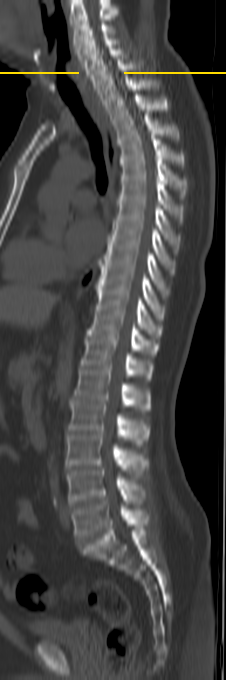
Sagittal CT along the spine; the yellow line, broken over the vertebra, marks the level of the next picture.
The slice is at C6.
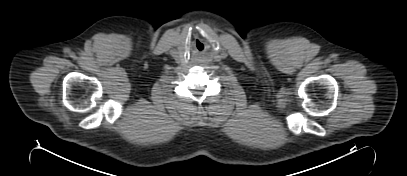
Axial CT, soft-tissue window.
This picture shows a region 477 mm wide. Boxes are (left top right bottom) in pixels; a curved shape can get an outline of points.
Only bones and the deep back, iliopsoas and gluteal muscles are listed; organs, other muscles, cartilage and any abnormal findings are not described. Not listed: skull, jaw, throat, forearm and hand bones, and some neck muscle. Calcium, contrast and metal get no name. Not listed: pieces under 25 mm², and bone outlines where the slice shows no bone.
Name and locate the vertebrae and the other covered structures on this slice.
Part of C5 at (190 66 201 71). C6 vertebra at (172 71 219 99). Left clavicle at (288 113 301 132). Right clavicle at (104 101 119 121). Left humerus: (299 75 338 115). Right humerus: (63 72 101 112). The left scapula is at (302 114 324 134). Right scapula: (81 104 104 128). Left deep back muscles (part): (206 98 227 121). The right deep back muscles (part) are at (167 99 192 121).